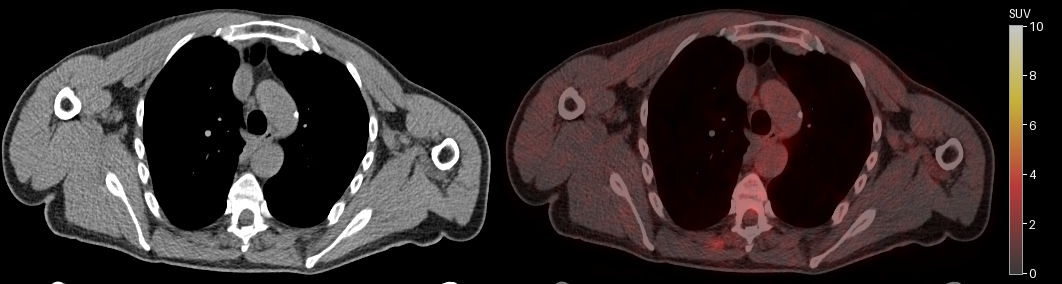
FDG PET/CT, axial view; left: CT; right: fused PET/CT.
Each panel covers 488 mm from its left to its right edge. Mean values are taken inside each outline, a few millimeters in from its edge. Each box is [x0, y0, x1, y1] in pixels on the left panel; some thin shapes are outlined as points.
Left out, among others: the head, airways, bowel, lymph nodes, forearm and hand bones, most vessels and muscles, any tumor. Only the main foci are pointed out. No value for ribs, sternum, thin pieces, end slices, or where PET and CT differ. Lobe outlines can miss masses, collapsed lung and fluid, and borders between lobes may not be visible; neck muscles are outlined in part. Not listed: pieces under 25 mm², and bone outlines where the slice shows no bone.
The slice passes through the chest.
Structures:
- Left lower lobe: [264, 191, 322, 227]; SUVmean 0.4
- Right lower lobe: outline 229,184 225,208 210,224 183,228 172,222 207,206
- Left upper lobe: [264, 49, 368, 217]; SUVmean 0.3
- Right upper lobe: [144, 38, 243, 219] and [252, 47, 262, 60]; SUVmean 0.3
- Aorta: [257, 81, 297, 136] and [251, 143, 285, 177]; SUVmean 1.5
- Left deep back muscles: [251, 232, 283, 253]; SUVmean 0.9
- Right deep back muscles: [208, 232, 239, 251]; SUVmean 1.6
- Left humerus: [432, 137, 458, 169]; SUVmean 0.6
- Right humerus: [55, 87, 80, 118]; SUVmean 0.7
- Left scapula: outline 366,207 372,209 366,223 342,238 311,266 307,266 307,259 330,246; SUVmean 0.9
- Right scapula: outline 108,171 117,176 148,248 141,244 126,204 109,189 106,182; SUVmean 1.0
- Sternum: [230, 22, 301, 42]
- Vertebrae (parts of two levels): [229, 174, 262, 199] and [228, 197, 268, 242] and [241, 245, 247, 250]; SUVmean 1.9
- Right ribs: [164, 35, 191, 63] and [137, 101, 143, 125] and [135, 140, 143, 157] and [138, 163, 148, 182] and [146, 194, 159, 217] and [225, 202, 230, 213]
- Left ribs: [348, 63, 360, 87] and [369, 117, 376, 140] and [363, 152, 371, 170] and [351, 175, 360, 193] and [261, 201, 270, 216] and [328, 203, 344, 224]